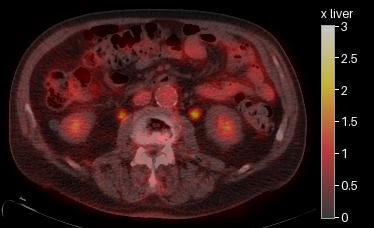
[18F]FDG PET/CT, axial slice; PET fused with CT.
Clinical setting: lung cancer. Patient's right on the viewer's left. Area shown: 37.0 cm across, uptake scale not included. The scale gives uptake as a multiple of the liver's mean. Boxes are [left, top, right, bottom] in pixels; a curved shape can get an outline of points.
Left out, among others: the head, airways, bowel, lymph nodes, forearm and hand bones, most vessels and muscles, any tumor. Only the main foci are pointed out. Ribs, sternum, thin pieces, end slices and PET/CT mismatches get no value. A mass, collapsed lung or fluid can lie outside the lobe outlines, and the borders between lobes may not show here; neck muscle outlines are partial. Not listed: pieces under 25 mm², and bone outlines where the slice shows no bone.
Abdominal level.
[{"structure": "left kidney", "location": "[205, 105, 242, 145]"}, {"structure": "right kidney", "location": "[58, 111, 95, 143]", "uptake": "mean uptake 0.9 times the liver's"}, {"structure": "aorta", "location": "[155, 86, 177, 107]", "uptake": "mean uptake 0.9 times the liver's"}, {"structure": "inferior vena cava", "location": "[133, 90, 150, 104]"}, {"structure": "left deep back muscles", "location": "[159, 161, 210, 203]", "uptake": "mean uptake 0.3 times the liver's"}, {"structure": "right deep back muscles", "location": "[96, 163, 147, 200]", "uptake": "mean uptake 0.3 times the liver's"}, {"structure": "left psoas", "location": "[181, 119, 196, 149]", "uptake": "mean uptake 0.3 times the liver's"}, {"structure": "right psoas", "location": "[117, 118, 128, 149]"}, {"structure": "vertebrae (parts of two levels)", "location": "[160, 138, 174, 163] and [131, 148, 143, 165] and [139, 155, 150, 165] and [156, 155, 166, 165] and [149, 175, 154, 185]"}, {"structure": "right rib", "location": "[68, 161, 78, 167]"}, {"structure": "left rib", "location": "[239, 166, 245, 172]"}]